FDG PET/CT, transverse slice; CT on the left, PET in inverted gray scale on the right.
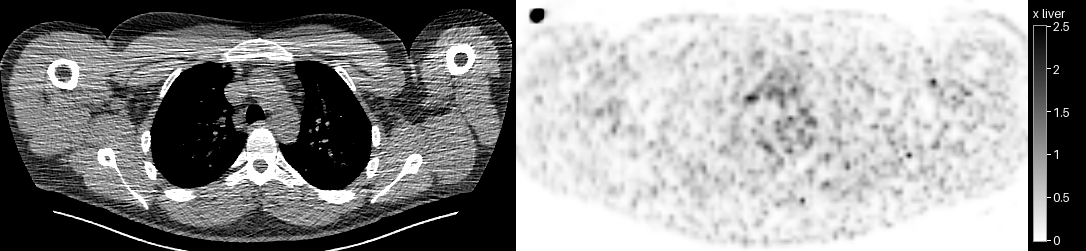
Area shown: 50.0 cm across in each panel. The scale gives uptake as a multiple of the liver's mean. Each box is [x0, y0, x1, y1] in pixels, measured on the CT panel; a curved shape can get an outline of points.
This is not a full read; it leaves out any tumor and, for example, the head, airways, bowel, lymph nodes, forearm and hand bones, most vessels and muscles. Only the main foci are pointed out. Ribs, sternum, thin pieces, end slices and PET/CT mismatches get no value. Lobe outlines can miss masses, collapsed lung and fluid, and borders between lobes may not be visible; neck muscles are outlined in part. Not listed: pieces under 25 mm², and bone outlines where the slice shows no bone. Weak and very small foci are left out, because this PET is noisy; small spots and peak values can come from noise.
Thoracic level.
The left lower lobe is at outline 281,145 349,183 338,189 313,186 285,160, mean uptake 0.3 times the liver's. Right lower lobe at [178, 179, 212, 187]. Left upper lobe, [285, 61, 370, 183], mean uptake 0.4 times the liver's. Right upper lobe [150, 64, 246, 184]: mean uptake 0.4 times the liver's. Aorta [250, 75, 298, 143]: mean uptake 0.9 times the liver's. The left deep back muscles are at [264, 182, 299, 207], mean uptake 0.5 times the liver's. Right deep back muscles, [217, 180, 256, 207], mean uptake 0.3 times the liver's. Left humerus [446, 44, 474, 74]: mean uptake 0.2 times the liver's. Right humerus, [47, 59, 79, 89], mean uptake 0.2 times the liver's. The left scapula is at outline 413,153 419,154 422,158 417,171 403,175 372,201 397,177 406,159, mean uptake 0.4 times the liver's. Right scapula, outline 102,148 110,148 113,151 123,180 143,198 146,207 130,191 114,168 99,162 97,153, mean uptake 0.2 times the liver's. Sternum at [225, 39, 290, 61]. The vertebra is at [226, 130, 293, 186], mean uptake 0.6 times the liver's. Right ribs: [161, 68, 180, 95] and [141, 131, 150, 150] and [233, 153, 244, 167] and [144, 162, 154, 179] and [164, 190, 194, 201]. Left ribs at [335, 67, 354, 89] and [372, 127, 379, 146] and [278, 153, 307, 186] and [368, 157, 377, 176] and [320, 191, 354, 203].
There is a focus of increased uptake beside the right arm, where the CT shows air (peak over 2.5 x liver, where the scale ends), at [14, 8, 28, 22]. Tracer in an arm vein, in the injection line or on the skin can give uptake in or beside an arm.